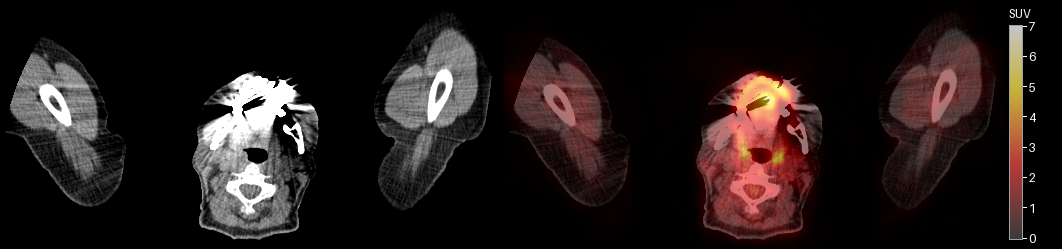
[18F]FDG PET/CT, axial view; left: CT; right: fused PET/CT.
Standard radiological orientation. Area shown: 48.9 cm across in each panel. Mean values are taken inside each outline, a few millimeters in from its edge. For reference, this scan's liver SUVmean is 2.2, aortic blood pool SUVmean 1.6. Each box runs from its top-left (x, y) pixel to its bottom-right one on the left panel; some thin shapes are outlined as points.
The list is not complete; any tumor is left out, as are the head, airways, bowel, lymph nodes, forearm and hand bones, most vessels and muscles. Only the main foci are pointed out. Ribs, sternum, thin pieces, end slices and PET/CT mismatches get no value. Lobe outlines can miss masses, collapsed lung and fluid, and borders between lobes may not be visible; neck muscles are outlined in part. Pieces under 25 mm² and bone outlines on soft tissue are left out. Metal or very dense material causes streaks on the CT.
Level of the upper cervical spine.
On this slice:
- Left humerus: (427, 68) to (452, 121); SUVmean 1.2
- Right humerus: (39, 83) to (71, 125); SUVmean 1.1
- Cervical vertebrae (parts of two levels): (246, 163) to (257, 172) and (226, 173) to (274, 213)
Focal uptake at the level of the upper neck, over 4 cm in front of the spine, near the midline, at (232, 75) to (286, 121): peak SUV 5.9 in this picture. A focus of increased uptake lies at the level of the upper neck, left of the midline, in front of the spine, at (266, 148) to (281, 165); peak SUV 5.0 in this picture. There is a focus of increased uptake at the level of the upper neck, right of the midline, in front of the spine (peak SUV 4.7 in this picture), at (233, 130) to (246, 162).